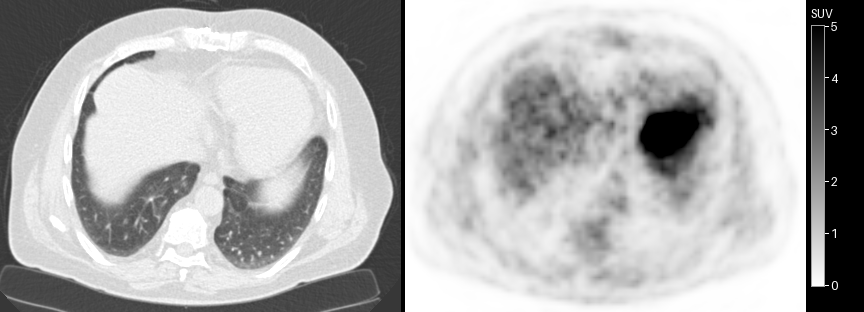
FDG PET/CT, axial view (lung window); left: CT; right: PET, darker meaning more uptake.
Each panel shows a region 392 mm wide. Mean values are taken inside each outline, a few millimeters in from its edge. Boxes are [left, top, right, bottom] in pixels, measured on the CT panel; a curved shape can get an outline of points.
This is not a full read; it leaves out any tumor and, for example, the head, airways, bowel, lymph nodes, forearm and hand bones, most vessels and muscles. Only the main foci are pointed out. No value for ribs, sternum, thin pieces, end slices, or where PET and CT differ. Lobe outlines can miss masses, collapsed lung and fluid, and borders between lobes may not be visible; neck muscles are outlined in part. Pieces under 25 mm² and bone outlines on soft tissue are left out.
Lower chest and upper abdomen.
[{"structure": "liver", "location": "[88, 66, 202, 191]", "uptake": "SUVmean 2.5"}, {"structure": "left lower lobe", "location": "[214, 137, 327, 269]", "uptake": "SUVmean 0.7, well below the liver"}, {"structure": "right lower lobe", "location": "outline 96,81 99,82 93,90 95,112 84,129 84,160 92,178 93,191 99,197 116,201 142,175 160,167 182,161 199,167 190,191 170,207 152,239 130,256 113,256 100,249 83,228 74,202 71,186 74,137 83,101", "uptake": "SUVmean 0.6, well below the liver"}, {"structure": "right middle lobe", "location": "outline 143,50 153,50 155,56 139,62 123,63 108,72 101,80 97,80 113,64"}, {"structure": "myocardium", "location": "[231, 87, 312, 172]", "uptake": "above SUV 5, the top of the scale"}, {"structure": "left ventricle", "location": "[248, 106, 296, 154]"}, {"structure": "right ventricle", "location": "[211, 67, 298, 123]", "uptake": "SUVmean 1.7, below the liver"}, {"structure": "aorta", "location": "[194, 186, 222, 216]", "uptake": "SUVmean 1.7, below the liver"}, {"structure": "inferior vena cava", "location": "[165, 138, 206, 162]", "uptake": "SUVmean 1.6, below the liver"}, {"structure": "left deep back muscles", "location": "[188, 269, 238, 289]", "uptake": "SUVmean 1.3"}, {"structure": "right deep back muscles", "location": "[131, 263, 176, 282]", "uptake": "SUVmean 1.1"}, {"structure": "right scapula", "location": "[51, 216, 64, 230]"}, {"structure": "sternum", "location": "[196, 31, 228, 50]"}, {"structure": "vertebrae (parts of two levels)", "location": "[165, 209, 206, 246] and [160, 250, 209, 268] and [180, 269, 186, 279]", "uptake": "SUVmean 2.1"}, {"structure": "right ribs", "location": "[103, 52, 124, 65] and [74, 78, 87, 114] and [65, 137, 70, 163] and [63, 178, 72, 205] and [77, 234, 112, 265]"}, {"structure": "left ribs", "location": "[299, 58, 310, 76] and [328, 95, 335, 128] and [325, 153, 333, 180] and [314, 197, 326, 222] and [256, 249, 298, 276]"}]